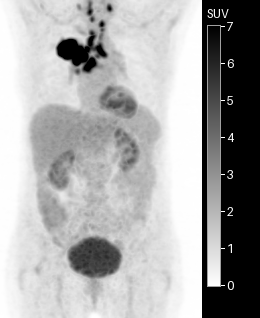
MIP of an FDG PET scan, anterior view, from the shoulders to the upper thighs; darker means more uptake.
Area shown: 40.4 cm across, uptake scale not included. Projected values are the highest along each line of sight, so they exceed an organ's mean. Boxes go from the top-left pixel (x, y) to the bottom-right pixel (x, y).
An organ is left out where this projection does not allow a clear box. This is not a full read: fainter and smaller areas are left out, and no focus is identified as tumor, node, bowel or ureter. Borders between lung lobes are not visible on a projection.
Heart (74, 69) to (139, 120): peak SUV 5.1 in this picture. Liver (28, 105) to (127, 179): projected value about SUV 2.5. Spleen, (118, 106) to (161, 150), projected value about SUV 2.0. The left kidney is at (110, 127) to (142, 179), peak SUV 4.6 in this picture. Right kidney (44, 143) to (78, 194): peak SUV 4.4 in this picture. The urinary bladder is at (66, 236) to (121, 279), peak SUV 5.9 in this picture.
Increased uptake in the chest, right of the midline covers (55, 19) to (107, 74) (peak above SUV 7, the top of the scale). A focus of increased uptake lies in the lower neck, left of the midline, at (106, 2) to (113, 12); peak above SUV 7, the top of the scale. A focus of increased uptake lies in the lower neck or upper chest, right of the midline, at (85, 0) to (95, 23); peak SUV 6.9 in this picture.